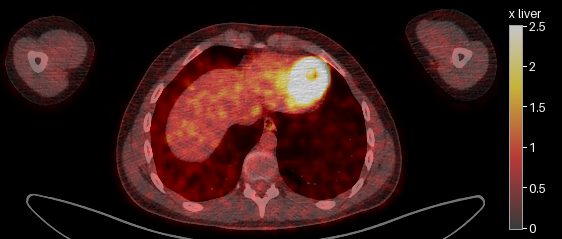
[18F]FDG PET/CT, axial slice; PET fused with CT.
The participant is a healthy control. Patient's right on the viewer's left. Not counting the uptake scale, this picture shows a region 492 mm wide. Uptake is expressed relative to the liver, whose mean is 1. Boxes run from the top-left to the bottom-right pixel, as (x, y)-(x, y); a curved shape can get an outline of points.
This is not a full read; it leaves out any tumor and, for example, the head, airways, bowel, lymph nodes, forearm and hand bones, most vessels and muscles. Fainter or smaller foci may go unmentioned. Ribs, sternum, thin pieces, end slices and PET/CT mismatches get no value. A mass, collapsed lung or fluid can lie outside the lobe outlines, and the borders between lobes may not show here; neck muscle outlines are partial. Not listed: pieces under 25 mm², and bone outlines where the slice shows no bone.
Level of the lung bases and upper abdomen.
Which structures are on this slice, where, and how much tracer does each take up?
Anatomy and uptake:
Liver: (172, 75)-(246, 151); mean uptake on this slice 1.0 times the whole liver's mean
Lower lobe of the left lung: (275, 94)-(366, 199); about 0.3 x liver
Lower lobe of the right lung: (150, 80)-(263, 200); about 0.5 x liver
Middle lobe of the right lung: (175, 46)-(243, 79); about 0.4 x liver
Upper lobe of the left lung: (325, 63)-(350, 101)
Heart muscle: outline (303, 58) (313, 58) (322, 64) (327, 72) (327, 88) (307, 111) (280, 111) (272, 103) (272, 96) (288, 70); peak above the display maximum of 2.5 x liver
Left ventricle: (286, 64)-(320, 103); above the display maximum of 2.5 x liver
Right ventricle: (248, 55)-(302, 97); about 1.1 x liver
Aorta: (261, 132)-(277, 150); about 0.7 x liver
IVC: (232, 103)-(260, 125); about 1.0 x liver
Left paraspinal muscles: (268, 198)-(314, 219); about 0.4 x liver
Right paraspinal muscles: (209, 198)-(257, 217); about 0.3 x liver
Left humerus: (452, 47)-(471, 67); about 0.3 x liver
Right humerus: (28, 51)-(47, 72); about 0.3 x liver
Vertebrae (parts of two levels): (244, 184)-(254, 192) and (266, 184)-(277, 194) and (244, 192)-(277, 215)
Right ribs: (184, 46)-(200, 63) and (151, 83)-(162, 102) and (144, 113)-(150, 131) and (144, 141)-(151, 162) and (151, 173)-(163, 191) and (183, 203)-(202, 211)
Left ribs: (320, 50)-(344, 74) and (361, 101)-(368, 120) and (368, 129)-(373, 145) and (365, 150)-(371, 169) and (349, 178)-(362, 197) and (317, 201)-(334, 208)